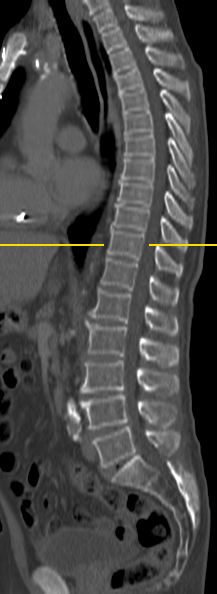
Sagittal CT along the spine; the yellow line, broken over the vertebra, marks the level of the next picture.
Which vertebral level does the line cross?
The slice is at T11.
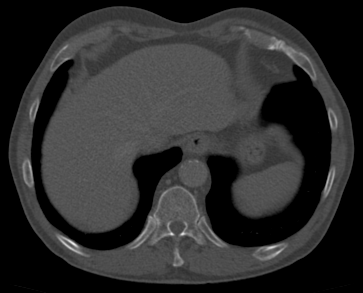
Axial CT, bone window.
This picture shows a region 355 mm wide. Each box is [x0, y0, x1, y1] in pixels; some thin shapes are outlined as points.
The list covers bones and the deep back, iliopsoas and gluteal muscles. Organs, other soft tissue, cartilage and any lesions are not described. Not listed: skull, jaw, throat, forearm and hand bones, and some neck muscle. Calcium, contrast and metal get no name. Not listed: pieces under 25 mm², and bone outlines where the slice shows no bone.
[{"structure": "part of T10", "location": "[174, 248, 183, 265]"}, {"structure": "T11 vertebra", "location": "[147, 186, 205, 244]"}, {"structure": "left 7th rib", "location": "[294, 52, 316, 79]"}, {"structure": "left 8th rib", "location": "[327, 108, 336, 128]"}, {"structure": "left 9th rib", "location": "[324, 166, 334, 196]"}, {"structure": "left 10th rib", "location": "[254, 242, 286, 259]"}, {"structure": "left 11th rib", "location": "[198, 217, 226, 247]"}, {"structure": "right 7th rib", "location": "[50, 45, 72, 70]"}, {"structure": "right 8th rib", "location": "[30, 97, 39, 121]"}, {"structure": "right 9th rib", "location": "[23, 157, 32, 185]"}, {"structure": "right 10th rib", "location": "[55, 233, 85, 255]"}, {"structure": "right 11th rib", "location": "[126, 216, 155, 248]"}, {"structure": "left deep back muscles", "location": "[183, 243, 243, 270]"}, {"structure": "right deep back muscles", "location": "[115, 243, 171, 268]"}]